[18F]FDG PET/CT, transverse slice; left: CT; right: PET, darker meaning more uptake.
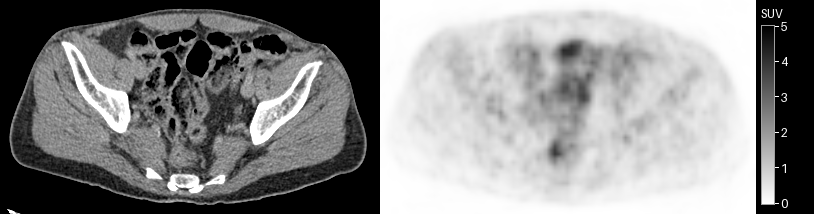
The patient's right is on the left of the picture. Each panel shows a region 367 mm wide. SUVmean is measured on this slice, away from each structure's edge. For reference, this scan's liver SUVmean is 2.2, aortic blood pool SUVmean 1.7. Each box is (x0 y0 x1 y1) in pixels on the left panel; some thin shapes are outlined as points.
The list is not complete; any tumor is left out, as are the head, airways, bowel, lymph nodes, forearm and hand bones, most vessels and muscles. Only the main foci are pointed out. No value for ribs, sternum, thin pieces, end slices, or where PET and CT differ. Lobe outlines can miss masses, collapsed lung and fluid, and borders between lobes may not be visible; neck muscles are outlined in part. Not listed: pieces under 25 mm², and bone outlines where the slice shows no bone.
Pelvic level.
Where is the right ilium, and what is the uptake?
Outline 63,42 81,52 97,82 127,95 130,116 124,131 114,130 80,91; SUVmean 1.3.
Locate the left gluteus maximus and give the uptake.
Outline 333,136 339,137 339,147 327,158 272,171 239,188 228,187 232,177 260,157 301,148; SUVmean 0.6.
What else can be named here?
Right iliac artery: (125 49 135 58)
Sacrum: (168 174 202 191) and (146 168 161 178) and (205 176 224 184); SUVmean 0.9
Left gluteus minimus: outline 325,69 332,72 335,81 325,92 321,105 307,118 279,131 280,126 306,104 317,75; SUVmean 0.7
Right gluteus maximus: outline 37,115 74,139 118,152 142,172 144,182 131,184 107,168 57,155 43,147 35,136; SUVmean 0.6
Right gluteus medius: outline 43,60 50,62 51,74 62,98 75,111 98,125 105,132 107,141 54,127 40,116 35,75; SUVmean 0.6
Right iliopsoas: (72 35 131 88); SUVmean 0.9
Left iliac vein: (240 80 253 98)
Left iliopsoas: (254 51 315 98); SUVmean 0.8
Left ilium: outline 314,62 321,64 299,110 267,139 254,144 251,123 257,106 287,91 300,69; SUVmean 1.1
Right iliac vein: (131 59 145 78)
Left gluteus medius: outline 336,80 345,89 344,111 338,130 322,138 271,148 272,143 289,129 323,108 329,88; SUVmean 0.6
Right gluteus minimus: outline 55,49 64,54 74,85 99,112 101,121 69,101 55,71 52,59; SUVmean 0.8
Left iliac artery: (245 69 255 81)
There is also increased uptake at (183 48 191 53) (peak SUV 4.2 in this picture).